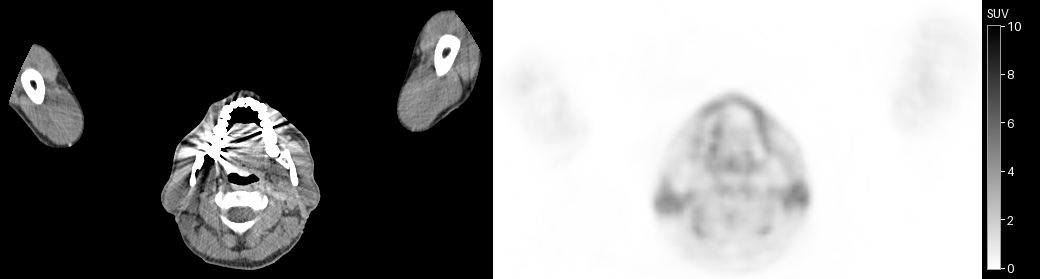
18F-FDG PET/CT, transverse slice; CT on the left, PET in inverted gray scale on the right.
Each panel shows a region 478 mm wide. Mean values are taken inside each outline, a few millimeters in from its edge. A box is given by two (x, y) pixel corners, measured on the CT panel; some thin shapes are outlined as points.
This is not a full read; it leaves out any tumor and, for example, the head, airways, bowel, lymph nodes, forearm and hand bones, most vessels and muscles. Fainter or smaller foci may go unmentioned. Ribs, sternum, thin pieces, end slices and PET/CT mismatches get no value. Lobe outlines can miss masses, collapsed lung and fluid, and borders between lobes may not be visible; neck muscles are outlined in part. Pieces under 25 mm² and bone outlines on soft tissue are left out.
Level of the upper cervical spine.
[{"structure": "left humerus", "location": "(434, 35)-(458, 76)", "uptake": "mean SUV 0.6"}, {"structure": "right humerus", "location": "(22, 70)-(44, 104)", "uptake": "mean SUV 0.8"}, {"structure": "cervical vertebrae (parts of two levels)", "location": "(216, 192)-(221, 206) and (225, 192)-(259, 208) and (222, 216)-(253, 232)", "uptake": "mean SUV 1.8"}]
A focus of increased uptake lies at the level of the upper neck, far left of the midline, at (288, 181)-(314, 208); SUV up to 4.9 here. A focus of increased uptake lies at the level of the upper neck, far right of the midline, at (163, 187)-(198, 212); SUV up to 4.5 here. There is a focus of increased uptake at the level of the upper neck, over 4 cm in front of the spine (SUV up to 4.3 here), at (249, 102)-(274, 144). A focus of increased uptake lies at the level of the upper neck, over 4 cm in front of the spine, at (215, 124)-(248, 171); SUV up to 4.3 here. There is a focus of increased uptake at the level of the upper neck, over 4 cm in front of the spine (SUV up to 3.7 here), at (212, 103)-(230, 113). A focus of increased uptake lies at the level of the upper neck, left of the midline, in front of the spine, at (253, 160)-(262, 172); SUV up to 3.4 here.